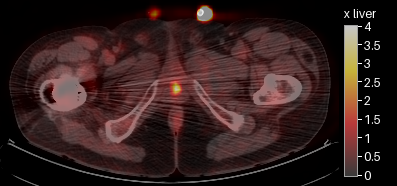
18F-FDG PET/CT, axial slice; PET fused with CT.
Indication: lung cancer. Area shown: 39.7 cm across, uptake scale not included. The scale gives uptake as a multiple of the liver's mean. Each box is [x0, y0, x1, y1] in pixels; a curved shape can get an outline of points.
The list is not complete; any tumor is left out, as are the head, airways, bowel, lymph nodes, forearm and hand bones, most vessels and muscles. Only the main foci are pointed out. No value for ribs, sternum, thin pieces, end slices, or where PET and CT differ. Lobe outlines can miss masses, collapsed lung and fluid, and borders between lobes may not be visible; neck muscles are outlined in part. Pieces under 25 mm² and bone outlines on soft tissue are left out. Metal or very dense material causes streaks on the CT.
The slice passes through the pelvis.
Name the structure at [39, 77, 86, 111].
Right femur, about 0.4 x liver.
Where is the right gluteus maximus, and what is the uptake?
Outline 62,120 77,123 106,144 139,147 143,155 136,160 123,159 72,143 64,139 58,130 57,125; about 0.4 x liver.
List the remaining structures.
Right ischiopubic ramus and ischium: outline 156,80 158,82 155,94 140,113 130,133 119,142 112,141 106,133 105,124 131,112; about 0.6 x liver
Left gluteus maximus: [209, 125, 276, 159]; about 0.3 x liver
Left iliopsoas muscle: [251, 64, 266, 77]
Left ischiopubic ramus and ischium: outline 192,80 215,103 242,116 243,123 237,131 232,130 211,112 193,89; about 0.5 x liver
Left femur: [254, 73, 302, 104]; about 0.5 x liver
There is increased uptake outside the named organs at [197, 6, 212, 20] and [151, 11, 156, 15] (brightest of these: peak above the display maximum of 4 x liver). Uptake is also increased at [172, 83, 180, 93] (up to 3.8 x liver).